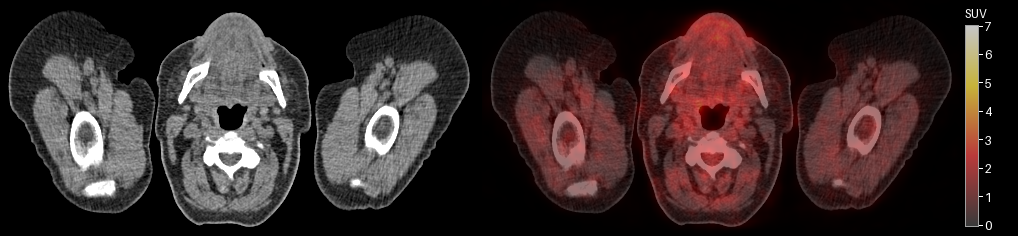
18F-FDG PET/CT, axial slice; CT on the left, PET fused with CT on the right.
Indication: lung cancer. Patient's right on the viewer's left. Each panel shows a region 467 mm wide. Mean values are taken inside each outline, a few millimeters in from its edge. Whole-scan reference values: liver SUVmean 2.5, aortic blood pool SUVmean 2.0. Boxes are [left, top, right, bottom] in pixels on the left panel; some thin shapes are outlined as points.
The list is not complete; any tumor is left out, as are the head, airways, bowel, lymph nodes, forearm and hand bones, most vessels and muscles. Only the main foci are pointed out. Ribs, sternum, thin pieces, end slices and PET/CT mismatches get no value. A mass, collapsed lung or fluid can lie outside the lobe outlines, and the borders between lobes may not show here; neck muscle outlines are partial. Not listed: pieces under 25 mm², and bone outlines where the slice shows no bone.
Level of the upper cervical spine.
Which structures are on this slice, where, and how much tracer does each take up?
On this slice:
- Left humerus: [366, 105, 398, 153]; SUVmean about 1.2
- Right humerus: [71, 110, 102, 168]; SUVmean about 1.2
- Right scapula: [86, 181, 113, 194]
- Cervical vertebrae (parts of two levels): [226, 131, 234, 137] and [203, 138, 259, 177]; SUVmean about 1.5